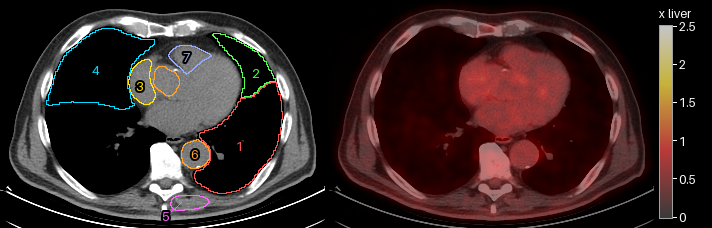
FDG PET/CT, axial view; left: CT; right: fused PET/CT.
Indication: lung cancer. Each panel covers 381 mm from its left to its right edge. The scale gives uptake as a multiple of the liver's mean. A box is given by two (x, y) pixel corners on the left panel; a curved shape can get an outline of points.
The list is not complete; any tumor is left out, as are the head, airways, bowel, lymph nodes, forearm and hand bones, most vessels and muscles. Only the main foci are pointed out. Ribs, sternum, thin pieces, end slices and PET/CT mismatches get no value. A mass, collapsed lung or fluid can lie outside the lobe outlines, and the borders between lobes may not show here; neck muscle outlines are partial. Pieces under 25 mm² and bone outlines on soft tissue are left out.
Thoracic level.
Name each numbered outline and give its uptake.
1: left lower lobe, mean uptake 0.2 times the liver's
2: left upper lobe, mean uptake 0.1 times the liver's
3: right atrium, mean uptake 0.7 times the liver's
4: right middle lobe, mean uptake 0.2 times the liver's
5: left deep back muscles, mean uptake 0.3 times the liver's
6: aorta, mean uptake 0.7 times the liver's
7: right ventricle, mean uptake 0.6 times the liver's
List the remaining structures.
Right lower lobe: (46, 102)-(164, 193); mean uptake 0.3 times the liver's
Myocardium: outline (212, 56) (232, 61) (239, 72) (241, 83) (231, 109) (220, 119) (206, 123) (202, 118) (219, 109) (226, 101) (231, 90) (231, 76) (220, 64) (212, 65) (195, 83) (190, 83) (186, 76); mean uptake 0.6 times the liver's
Left atrium: (147, 98)-(201, 133); mean uptake 0.7 times the liver's
Left ventricle: (179, 65)-(231, 117); mean uptake 0.7 times the liver's
Right deep back muscles: (126, 195)-(160, 210); mean uptake 0.3 times the liver's
Sternum: (146, 23)-(171, 36)
Vertebrae (parts of two levels): (152, 148)-(180, 179) and (149, 186)-(182, 199) and (162, 205)-(166, 212)
Right ribs: (61, 30)-(84, 52) and (41, 73)-(51, 98) and (39, 119)-(49, 146) and outline (59, 170) (63, 170) (71, 176) (96, 198) (87, 197) (72, 187) (61, 176)
Left ribs: (236, 35)-(265, 54) and (277, 75)-(288, 99) and (280, 115)-(290, 142) and outline (270, 162) (273, 162) (273, 165) (268, 175) (252, 192) (246, 194) (250, 184)